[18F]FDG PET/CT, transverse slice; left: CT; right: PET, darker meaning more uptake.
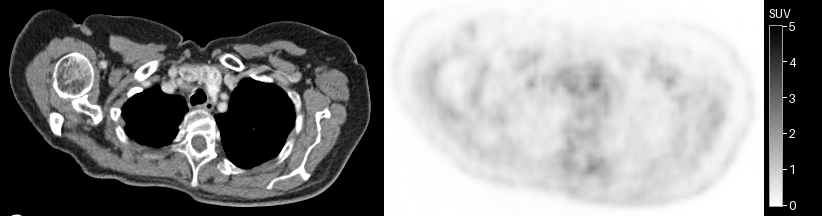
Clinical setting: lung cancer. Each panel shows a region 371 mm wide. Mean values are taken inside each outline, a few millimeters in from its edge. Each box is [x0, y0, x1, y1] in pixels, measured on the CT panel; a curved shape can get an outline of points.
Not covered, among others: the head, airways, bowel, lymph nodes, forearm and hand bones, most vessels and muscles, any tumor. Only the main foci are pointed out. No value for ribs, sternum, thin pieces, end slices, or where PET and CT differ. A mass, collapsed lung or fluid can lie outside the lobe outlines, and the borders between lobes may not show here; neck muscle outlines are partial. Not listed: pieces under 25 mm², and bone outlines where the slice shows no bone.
Thoracic level.
[{"structure": "upper lobe of the left lung", "location": "[215, 79, 294, 169]", "uptake": "mean SUV 0.5"}, {"structure": "upper lobe of the right lung", "location": "[122, 86, 186, 147]", "uptake": "mean SUV 0.5"}, {"structure": "left lobe of the thyroid", "location": "[200, 65, 220, 98]", "uptake": "mean SUV 1.9"}, {"structure": "right lobe of the thyroid", "location": "[180, 66, 200, 81]"}, {"structure": "left paraspinal muscles", "location": "[199, 162, 223, 182]", "uptake": "mean SUV 1.6"}, {"structure": "right paraspinal muscles", "location": "[162, 153, 191, 178]", "uptake": "mean SUV 1.3"}, {"structure": "left clavicle", "location": "[221, 55, 243, 70]"}, {"structure": "right clavicle", "location": "[135, 61, 157, 80]"}, {"structure": "right humerus", "location": "[52, 53, 93, 100]", "uptake": "mean SUV 0.4"}, {"structure": "left scapula", "location": "outline 325,109 329,116 319,121 319,141 311,148 304,163 307,178 295,174 275,181 270,187 271,180 288,175 301,164 317,138 315,115"}, {"structure": "right scapula", "location": "[70, 93, 102, 122] and [49, 113, 64, 135]", "uptake": "mean SUV 0.8"}, {"structure": "vertebrae (parts of three levels)", "location": "[184, 109, 214, 130] and outline 210,129 214,131 215,156 198,166 197,184 192,185 193,168 189,157 180,150 172,150 172,146 183,142 189,133 and [218, 163, 228, 173]", "uptake": "mean SUV 1.2"}, {"structure": "right ribs", "location": "[127, 88, 141, 96] and [112, 108, 120, 119] and [116, 128, 126, 141]"}, {"structure": "left ribs", "location": "[252, 74, 271, 81] and [289, 93, 300, 107] and [296, 116, 302, 132] and [279, 140, 292, 161] and [224, 160, 236, 172]"}]